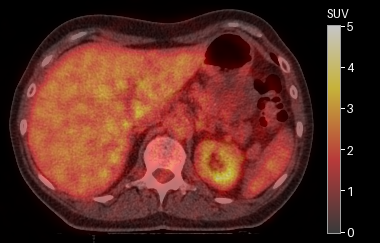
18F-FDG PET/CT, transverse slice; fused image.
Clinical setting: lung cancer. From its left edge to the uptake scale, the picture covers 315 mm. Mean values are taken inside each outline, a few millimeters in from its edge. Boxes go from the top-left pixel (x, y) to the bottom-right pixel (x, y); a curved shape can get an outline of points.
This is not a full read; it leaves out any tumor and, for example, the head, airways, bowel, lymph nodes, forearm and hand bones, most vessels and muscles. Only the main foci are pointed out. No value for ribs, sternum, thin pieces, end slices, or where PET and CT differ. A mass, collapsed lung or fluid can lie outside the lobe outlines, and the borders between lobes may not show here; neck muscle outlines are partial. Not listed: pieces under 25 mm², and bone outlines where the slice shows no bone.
Abdominal level.
The left adrenal gland is at (195, 121) to (211, 132). Right adrenal gland: (132, 127) to (145, 140). Left kidney (194, 141) to (241, 189): SUVmean 2.9, above the liver. Liver (28, 39) to (210, 195): SUVmean 2.3. Pancreas, outline (194, 82) (210, 94) (221, 113) (219, 121) (229, 128) (240, 124) (250, 127) (244, 143) (230, 129) (206, 117) (200, 105) (189, 95), SUVmean 1.8, below the liver. The spleen is at (242, 128) to (293, 197), SUVmean 1.8, below the liver. The stomach is at (202, 33) to (256, 120), SUVmean 0.9, well below the liver. The aorta is at (166, 116) to (190, 137), SUVmean 2.0, similar to the liver. The inferior vena cava is at (132, 111) to (161, 126), SUVmean 1.9, below the liver. Portal and splenic vein: (120, 85) to (138, 98) and (195, 108) to (205, 117). The left deep back muscles are at (166, 191) to (238, 218), SUVmean 0.7. The right deep back muscles are at (85, 191) to (156, 217), SUVmean 0.7. The left psoas is at (186, 165) to (191, 173). The vertebra is at (132, 136) to (188, 201), SUVmean 1.7. Right ribs at (43, 56) to (50, 64) and (28, 84) to (34, 95) and (20, 119) to (25, 133) and (38, 174) to (53, 187) and (94, 196) to (111, 201). The left ribs are at (279, 58) to (288, 72) and (289, 85) to (296, 97) and (297, 122) to (302, 135) and (274, 174) to (287, 187) and (215, 198) to (231, 203).